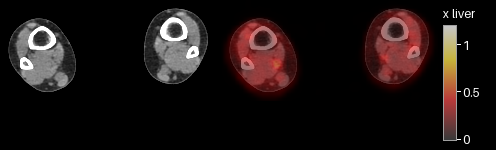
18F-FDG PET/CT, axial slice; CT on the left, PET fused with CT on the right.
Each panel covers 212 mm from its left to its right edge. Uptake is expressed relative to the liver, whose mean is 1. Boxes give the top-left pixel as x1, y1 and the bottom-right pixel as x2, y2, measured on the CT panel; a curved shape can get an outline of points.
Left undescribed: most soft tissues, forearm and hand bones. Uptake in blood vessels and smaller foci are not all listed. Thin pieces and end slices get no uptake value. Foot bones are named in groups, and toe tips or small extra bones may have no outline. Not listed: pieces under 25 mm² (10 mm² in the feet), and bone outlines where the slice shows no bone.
The slice passes through the lower legs.
| Structure | Location | Uptake |
|---|---|---|
| left fibula | x1=186 y1=46 x2=198 y2=58 | - |
| right fibula | x1=20 y1=57 x2=32 y2=69 | - |
| left tibia | x1=160 y1=17 x2=187 y2=41 | mean uptake 0.1 times the liver's |
| right tibia | x1=28 y1=26 x2=55 y2=49 | mean uptake 0.1 times the liver's |